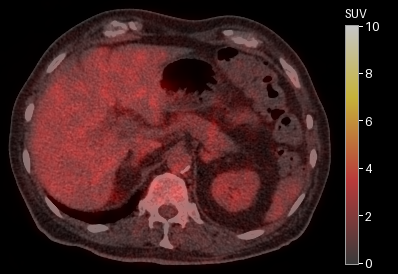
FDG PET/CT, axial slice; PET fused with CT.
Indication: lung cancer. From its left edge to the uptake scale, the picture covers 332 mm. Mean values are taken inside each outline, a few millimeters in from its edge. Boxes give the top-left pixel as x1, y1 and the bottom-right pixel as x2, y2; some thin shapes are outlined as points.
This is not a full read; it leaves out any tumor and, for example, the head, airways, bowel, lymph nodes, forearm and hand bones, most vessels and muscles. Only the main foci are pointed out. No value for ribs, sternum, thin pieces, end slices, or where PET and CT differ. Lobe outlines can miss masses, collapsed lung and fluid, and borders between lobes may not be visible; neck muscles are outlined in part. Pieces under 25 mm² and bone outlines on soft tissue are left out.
Level of the lung bases and upper abdomen.
Left adrenal gland at x1=200 y1=149 x2=217 y2=161. The right adrenal gland is at x1=123 y1=153 x2=143 y2=166. The left kidney is at x1=212 y1=170 x2=259 y2=211, SUVmean 2.4. Liver, x1=27 y1=44 x2=189 y2=209, SUVmean 2.5. Right lower lobe at outline 135,196 139,198 134,208 111,222 92,223 69,214 112,212 122,209. The pancreas is at x1=173 y1=113 x2=237 y2=155, SUVmean 2.1. The spleen is at x1=264 y1=176 x2=303 y2=222, SUVmean 1.9. The stomach is at x1=160 y1=56 x2=222 y2=111, SUVmean 0.8. The aorta is at x1=167 y1=147 x2=191 y2=172, SUVmean 2.2. The inferior vena cava is at x1=130 y1=138 x2=159 y2=152, SUVmean 2.5. The portal and splenic vein is at x1=110 y1=116 x2=137 y2=132, SUVmean 1.6. Left deep back muscles, x1=172 y1=226 x2=232 y2=251, SUVmean 0.9. The right deep back muscles are at x1=107 y1=219 x2=160 y2=243, SUVmean 0.9. Vertebra, x1=145 y1=173 x2=189 y2=248, SUVmean 2.6. Right ribs: x1=47 y1=53 x2=65 y2=71 and x1=26 y1=104 x2=32 y2=120 and x1=23 y1=150 x2=29 y2=171 and x1=46 y1=196 x2=60 y2=215 and x1=139 y1=201 x2=144 y2=213 and x1=87 y1=224 x2=106 y2=231. Left ribs: x1=281 y1=61 x2=299 y2=86 and x1=307 y1=115 x2=311 y2=128 and x1=310 y1=149 x2=316 y2=166 and x1=289 y1=193 x2=303 y2=214 and x1=189 y1=205 x2=202 y2=223 and x1=240 y1=230 x2=263 y2=238.